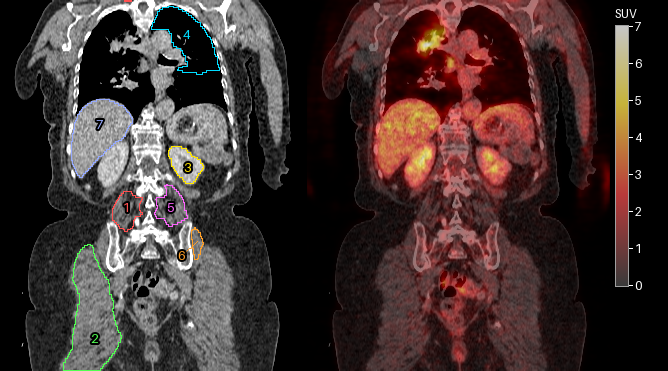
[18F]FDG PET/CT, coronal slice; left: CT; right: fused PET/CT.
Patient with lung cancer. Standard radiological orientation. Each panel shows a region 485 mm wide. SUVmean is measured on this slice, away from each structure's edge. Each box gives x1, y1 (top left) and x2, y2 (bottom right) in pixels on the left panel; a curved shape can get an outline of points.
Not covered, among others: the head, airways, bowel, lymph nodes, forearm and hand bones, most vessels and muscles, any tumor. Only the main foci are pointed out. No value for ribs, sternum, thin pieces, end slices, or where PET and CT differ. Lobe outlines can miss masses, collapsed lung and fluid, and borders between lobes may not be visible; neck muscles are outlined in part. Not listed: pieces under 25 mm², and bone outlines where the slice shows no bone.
The plane lies in the middle of the trunk.
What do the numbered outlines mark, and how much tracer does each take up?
1: right deep back muscles, SUVmean about 0.7
2: right gluteus maximus, SUVmean about 0.5
3: left kidney, SUVmean about 3.1
4: left upper lobe, SUVmean about 0.7
5: left deep back muscles, SUVmean about 0.6
6: left gluteus medius, SUVmean about 0.6
7: liver, SUVmean about 3.4
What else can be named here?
Right kidney: x1=97 y1=141 x2=127 y2=184; SUVmean about 3.9
Left lower lobe: x1=168 y1=69 x2=226 y2=111; SUVmean about 0.8
Right lower lobe: x1=77 y1=52 x2=153 y2=119; SUVmean about 0.8
Right upper lobe: outline 113,11 125,11 130,21 118,21 104,32 100,41 100,50 104,59 103,57 86,57 82,59 84,47 91,32 104,17; SUVmean about 0.9
Spleen: x1=166 y1=103 x2=226 y2=143; SUVmean about 2.4
Left atrium: x1=155 y1=77 x2=161 y2=81
Aorta: x1=152 y1=32 x2=170 y2=50 and x1=155 y1=99 x2=174 y2=119; SUVmean about 2.2
Pulmonary artery: x1=166 y1=49 x2=183 y2=61; SUVmean about 2.7
Left gluteus maximus: x1=184 y1=245 x2=234 y2=370; SUVmean about 0.5
Right gluteus medius: x1=96 y1=227 x2=109 y2=258; SUVmean about 0.6
Right psoas: x1=128 y1=157 x2=132 y2=170
Left ilium: x1=179 y1=221 x2=191 y2=269; SUVmean about 1.1
Left ischium: x1=187 y1=322 x2=192 y2=327
Right ilium: x1=107 y1=223 x2=121 y2=271; SUVmean about 1.0
Sacrum: outline 140,236 145,238 144,241 137,244 131,258 122,267 122,260 119,255 126,246 127,238 139,238 and outline 156,236 167,238 172,242 176,254 179,255 177,260 178,267 169,263 166,249 158,241 155,241 154,238 and x1=141 y1=247 x2=158 y2=258; SUVmean about 1.1
Left scapula: outline 223,0 230,0 225,11 226,25 233,24 234,26 233,31 228,33 224,31 223,17 217,10 209,10 208,8 201,10 199,8 199,4 202,2 205,6 206,4 212,4 213,6 218,4 220,6; SUVmean about 1.2
Right scapula: outline 68,2 72,6 71,10 74,15 76,13 83,15 88,9 102,6 92,16 80,16 76,23 70,26 70,48 69,50 63,50 62,45 68,40 68,26 75,20 74,15 68,10
Vertebrae (parts of 10 levels): x1=131 y1=0 x2=153 y2=5 and x1=124 y1=4 x2=154 y2=21 and x1=138 y1=24 x2=150 y2=31 and x1=139 y1=114 x2=157 y2=128 and x1=133 y1=131 x2=160 y2=147 and x1=135 y1=150 x2=159 y2=164 and x1=126 y1=169 x2=140 y2=181 and x1=154 y1=169 x2=170 y2=179 and x1=138 y1=176 x2=158 y2=194 and x1=159 y1=189 x2=163 y2=194 and x1=145 y1=195 x2=153 y2=207 and x1=144 y1=212 x2=153 y2=222 and x1=134 y1=225 x2=164 y2=237; SUVmean about 1.5
Right ribs: outline 113,6 124,6 125,10 123,10 122,8 117,8 116,10 107,12 106,14 98,18 102,11 104,11 107,7 and x1=84 y1=32 x2=90 y2=40 and x1=79 y1=49 x2=82 y2=55 and x1=75 y1=64 x2=78 y2=72 and x1=74 y1=77 x2=78 y2=85 and x1=74 y1=88 x2=78 y2=98 and x1=73 y1=103 x2=76 y2=113 and x1=69 y1=122 x2=72 y2=132 and x1=66 y1=144 x2=69 y2=153 and x1=71 y1=169 x2=74 y2=175 and x1=86 y1=184 x2=89 y2=188
Left ribs: x1=155 y1=2 x2=174 y2=8 and x1=177 y1=6 x2=196 y2=16 and x1=202 y1=24 x2=208 y2=31 and x1=212 y1=39 x2=217 y2=46 and x1=216 y1=52 x2=221 y2=61 and x1=220 y1=66 x2=225 y2=74 and x1=221 y1=79 x2=226 y2=89 and x1=224 y1=94 x2=228 y2=104 and x1=227 y1=112 x2=231 y2=123 and x1=232 y1=139 x2=235 y2=149 and x1=227 y1=172 x2=229 y2=177
On PET there is increased uptake at x1=176 y1=154 x2=184 y2=160 and x1=183 y1=165 x2=189 y2=171, in or next to the left kidney (highest among them: peak SUV 5.2 in this picture). On PET there is increased uptake at x1=101 y1=167 x2=104 y2=170 and x1=106 y1=148 x2=123 y2=170, in or next to the right kidney (highest among them: peak SUV 6.3 in this picture).
A focus of increased uptake lies in the chest, right of the midline, at x1=110 y1=28 x2=137 y2=51; peak SUV 6.8 in this picture. A focus of increased uptake lies in the chest, near the midline, next to the right lower lobe, at x1=140 y1=58 x2=146 y2=66; peak SUV 4.5 in this picture.